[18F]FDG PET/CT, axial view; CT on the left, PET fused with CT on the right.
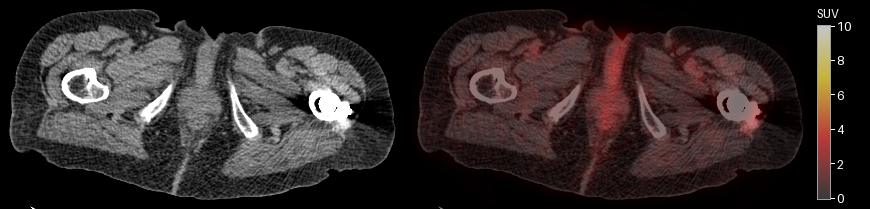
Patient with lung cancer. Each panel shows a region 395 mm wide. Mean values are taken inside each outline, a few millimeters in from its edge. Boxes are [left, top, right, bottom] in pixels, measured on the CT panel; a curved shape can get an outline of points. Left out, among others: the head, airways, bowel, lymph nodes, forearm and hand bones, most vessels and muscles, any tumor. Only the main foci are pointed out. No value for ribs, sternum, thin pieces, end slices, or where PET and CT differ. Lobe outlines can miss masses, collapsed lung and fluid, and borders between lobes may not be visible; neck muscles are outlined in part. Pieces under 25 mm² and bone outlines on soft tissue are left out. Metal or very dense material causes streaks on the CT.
Pelvis.
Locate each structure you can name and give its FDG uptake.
[{"structure": "left gluteus maximus", "location": "[225, 131, 334, 177]", "uptake": "SUVmean 0.7"}, {"structure": "right gluteus maximus", "location": "[47, 112, 143, 156]", "uptake": "SUVmean 0.6"}, {"structure": "left inferior pubic (ischiopubic) ramus and ischium", "location": "outline 228,81 234,86 244,113 257,128 257,136 252,139 245,136 236,123", "uptake": "SUVmean 0.7"}, {"structure": "right ischium", "location": "outline 170,84 169,96 161,110 149,120 142,119 142,109 160,97"}, {"structure": "left femur", "location": "[309, 89, 349, 122]", "uptake": "SUVmean 0.6"}, {"structure": "right femur", "location": "[61, 67, 107, 103]", "uptake": "SUVmean 0.7"}]